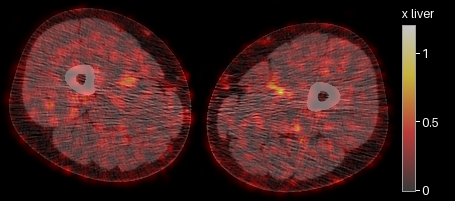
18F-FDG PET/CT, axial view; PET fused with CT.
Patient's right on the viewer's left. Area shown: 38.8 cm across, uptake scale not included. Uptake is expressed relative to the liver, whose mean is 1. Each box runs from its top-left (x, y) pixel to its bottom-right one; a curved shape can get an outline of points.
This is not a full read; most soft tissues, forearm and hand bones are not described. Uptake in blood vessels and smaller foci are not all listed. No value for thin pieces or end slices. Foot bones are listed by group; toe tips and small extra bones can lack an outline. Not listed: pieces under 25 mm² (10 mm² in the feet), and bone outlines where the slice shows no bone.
The slice passes through the thighs.
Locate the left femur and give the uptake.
At (307, 81) to (340, 111); mean uptake 0.1 times the liver's.
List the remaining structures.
Right femur: (65, 64) to (95, 95); mean uptake 0.2 times the liver's